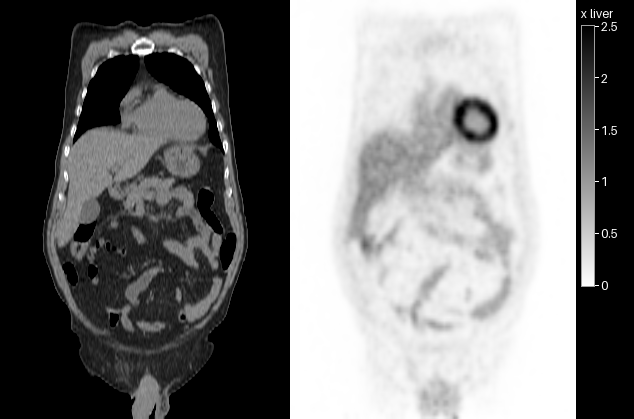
PET/CT with FDG, coronal slice; left: CT; right: PET, darker meaning more uptake.
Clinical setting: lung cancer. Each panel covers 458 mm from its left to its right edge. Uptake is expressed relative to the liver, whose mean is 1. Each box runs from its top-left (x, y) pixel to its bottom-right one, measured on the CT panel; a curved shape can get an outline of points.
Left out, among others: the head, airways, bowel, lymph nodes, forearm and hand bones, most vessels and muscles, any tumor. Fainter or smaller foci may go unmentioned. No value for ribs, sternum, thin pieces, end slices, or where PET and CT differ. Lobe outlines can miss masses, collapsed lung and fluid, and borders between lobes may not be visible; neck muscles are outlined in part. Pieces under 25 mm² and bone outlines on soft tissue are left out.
The plane lies in the front part of the trunk.
[{"structure": "gallbladder", "location": "(80, 197) to (99, 224)", "uptake": "mean uptake 0.4 times the liver's"}, {"structure": "liver", "location": "outline (92, 128) (108, 128) (109, 131) (119, 131) (120, 134) (148, 134) (149, 138) (160, 138) (164, 143) (161, 143) (158, 149) (154, 150) (143, 168) (133, 177) (125, 177) (124, 180) (117, 180) (116, 183) (114, 180) (110, 187) (105, 187) (98, 196) (90, 196) (89, 199) (86, 199) (83, 205) (80, 206) (80, 218) (74, 234) (64, 246) (58, 246) (55, 231) (64, 218) (65, 209) (67, 208) (69, 187) (68, 156) (71, 147) (81, 137) (81, 134) (91, 131)", "uptake": "mean uptake on this slice 1.0 times the whole liver's mean"}, {"structure": "right middle lobe", "location": "(74, 88) to (126, 140)", "uptake": "mean uptake 0.2 times the liver's"}, {"structure": "left upper lobe", "location": "outline (149, 53) (174, 53) (175, 56) (187, 59) (187, 62) (190, 63) (198, 77) (203, 81) (207, 91) (212, 115) (217, 125) (220, 146) (210, 140) (209, 131) (211, 125) (204, 106) (197, 102) (196, 99) (191, 99) (190, 96) (185, 96) (184, 93) (178, 93) (173, 87) (169, 87) (169, 84) (165, 83) (164, 80) (159, 80) (158, 77) (155, 77) (147, 68) (145, 62) (144, 56) (148, 56)", "uptake": "mean uptake 0.2 times the liver's"}, {"structure": "right upper lobe", "location": "(87, 56) to (138, 93)", "uptake": "mean uptake 0.2 times the liver's"}, {"structure": "pancreas", "location": "(125, 178) to (174, 208)", "uptake": "mean uptake 0.6 times the liver's"}, {"structure": "stomach", "location": "(164, 147) to (198, 177)", "uptake": "mean uptake 0.6 times the liver's"}, {"structure": "myocardium", "location": "(164, 100) to (206, 140)", "uptake": "mean uptake 2.3 times the liver's"}, {"structure": "right atrium", "location": "(120, 91) to (134, 127)", "uptake": "mean uptake 0.7 times the liver's"}, {"structure": "left ventricle", "location": "(173, 106) to (201, 137)", "uptake": "mean uptake 1.1 times the liver's"}, {"structure": "right ventricle", "location": "(134, 88) to (175, 140)", "uptake": "mean uptake 0.9 times the liver's"}, {"structure": "portal and splenic vein", "location": "(144, 191) to (153, 199) and (111, 166) to (117, 171)"}, {"structure": "sternum", "location": "(131, 38) to (153, 55)"}, {"structure": "right ribs", "location": "(92, 69) to (95, 77) and (82, 88) to (86, 99) and (77, 106) to (80, 115) and (71, 125) to (75, 137) and (65, 147) to (68, 155) and (65, 172) to (67, 180)"}, {"structure": "left ribs", "location": "(194, 66) to (199, 74) and (205, 81) to (209, 93) and (212, 103) to (215, 112) and (217, 122) to (221, 130) and (223, 141) to (227, 152)"}]